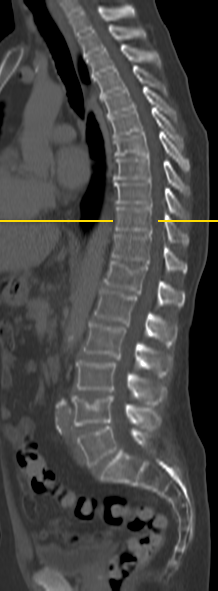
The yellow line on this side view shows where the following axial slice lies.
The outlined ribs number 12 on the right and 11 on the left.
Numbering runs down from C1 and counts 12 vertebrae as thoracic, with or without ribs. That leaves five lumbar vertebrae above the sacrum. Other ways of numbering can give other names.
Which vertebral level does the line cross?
Level: T10.
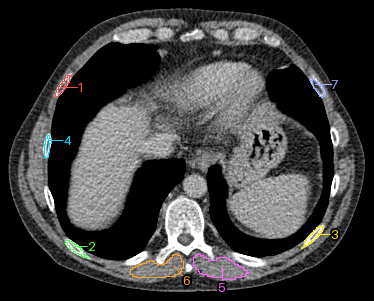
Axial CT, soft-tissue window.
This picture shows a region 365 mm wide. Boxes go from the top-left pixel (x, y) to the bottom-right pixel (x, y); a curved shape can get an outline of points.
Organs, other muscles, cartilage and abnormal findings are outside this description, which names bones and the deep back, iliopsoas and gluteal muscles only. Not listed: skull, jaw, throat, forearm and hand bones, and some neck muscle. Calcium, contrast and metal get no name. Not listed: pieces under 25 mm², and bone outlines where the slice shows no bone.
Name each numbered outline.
1: right rib 6
2: right rib 9
3: left rib 9
4: right rib 7
5: left paraspinal muscles
6: right paraspinal muscles
7: left rib 6
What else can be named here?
Part of T9: (186, 264) to (191, 271)
T10: (156, 197) to (214, 263)
Left rib 7: (330, 127) to (337, 145)
Left rib 8: (330, 175) to (337, 196)
Left rib 10: (232, 252) to (261, 265)
Right rib 8: (45, 187) to (54, 211)
Right rib 10: (127, 252) to (147, 263)